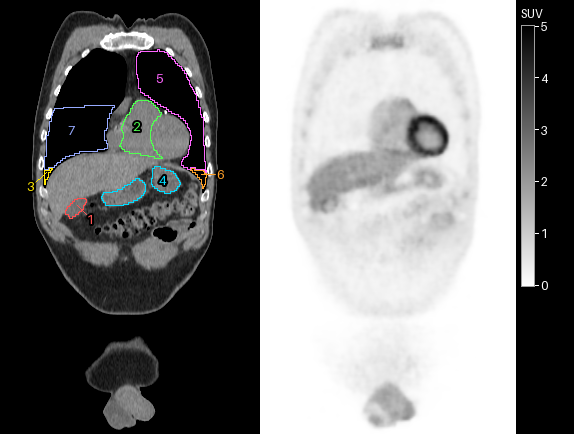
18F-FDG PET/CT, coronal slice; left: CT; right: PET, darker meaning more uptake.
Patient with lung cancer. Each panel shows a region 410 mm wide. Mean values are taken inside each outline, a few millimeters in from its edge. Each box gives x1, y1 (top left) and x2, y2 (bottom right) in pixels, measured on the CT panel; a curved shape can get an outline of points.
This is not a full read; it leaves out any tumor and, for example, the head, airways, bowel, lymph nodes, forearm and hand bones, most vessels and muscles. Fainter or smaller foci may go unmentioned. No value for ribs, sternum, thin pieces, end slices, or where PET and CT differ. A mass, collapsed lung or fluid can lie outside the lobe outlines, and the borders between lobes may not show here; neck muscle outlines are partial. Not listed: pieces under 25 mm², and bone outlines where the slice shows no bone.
The plane lies in the front part of the trunk.
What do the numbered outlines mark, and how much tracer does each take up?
1: gallbladder, SUVmean about 1.2
2: right ventricle, SUVmean about 1.7
3: right lower lobe
4: stomach, SUVmean about 1.1
5: left upper lobe, SUVmean about 0.3
6: left lower lobe
7: right middle lobe, SUVmean about 0.3
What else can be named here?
Liver: x1=46 y1=154 x2=153 y2=221; SUVmean about 1.8
Right upper lobe: x1=54 y1=49 x2=125 y2=107; SUVmean about 0.3
Myocardium: outline 169,114 175,115 184,122 190,136 189,148 186,153 175,158 165,158 160,155 154,148 151,139 154,122 161,115; SUVmean about 3.6
Right atrium: x1=107 y1=128 x2=122 y2=146 and x1=115 y1=108 x2=120 y2=113; SUVmean about 1.2
Left ventricle: x1=159 y1=121 x2=184 y2=153; SUVmean about 2.3
Sternum: x1=110 y1=31 x2=143 y2=50
Right ribs: x1=82 y1=51 x2=88 y2=57 and x1=65 y1=66 x2=70 y2=74 and x1=54 y1=86 x2=59 y2=95 and x1=46 y1=110 x2=51 y2=118 and x1=41 y1=131 x2=45 y2=141 and x1=38 y1=157 x2=43 y2=169 and x1=40 y1=185 x2=43 y2=191
Left ribs: x1=166 y1=49 x2=173 y2=55 and x1=185 y1=68 x2=190 y2=76 and x1=195 y1=87 x2=200 y2=97 and x1=203 y1=114 x2=207 y2=121 and x1=204 y1=136 x2=209 y2=146 and x1=207 y1=164 x2=211 y2=176 and x1=201 y1=191 x2=207 y2=200